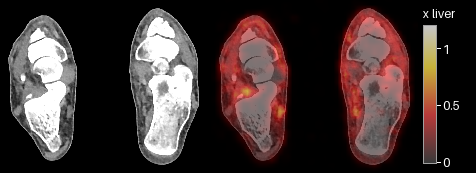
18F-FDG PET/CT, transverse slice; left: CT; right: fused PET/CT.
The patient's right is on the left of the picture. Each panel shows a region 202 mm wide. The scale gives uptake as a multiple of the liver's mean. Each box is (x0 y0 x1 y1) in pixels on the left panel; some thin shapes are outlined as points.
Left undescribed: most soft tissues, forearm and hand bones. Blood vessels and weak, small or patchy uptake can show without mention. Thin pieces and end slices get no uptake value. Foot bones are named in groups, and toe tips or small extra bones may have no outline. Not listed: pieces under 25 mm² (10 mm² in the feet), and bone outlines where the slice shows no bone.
The slice passes through the ankles or feet.
The left tarsal bones are at (136 14 192 154), mean uptake 0.1 times the liver's. Right tarsal bones, (21 28 66 151), mean uptake 0.1 times the liver's.